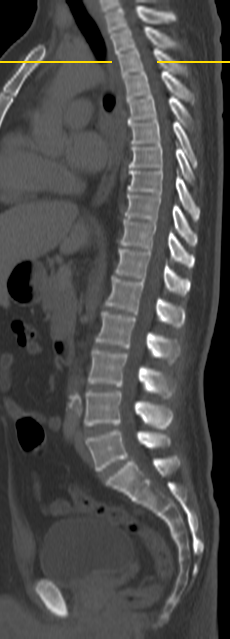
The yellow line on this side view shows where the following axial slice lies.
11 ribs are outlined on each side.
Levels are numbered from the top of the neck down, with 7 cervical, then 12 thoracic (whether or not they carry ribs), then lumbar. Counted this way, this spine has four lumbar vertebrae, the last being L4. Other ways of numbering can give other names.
The line runs through the body of T3.
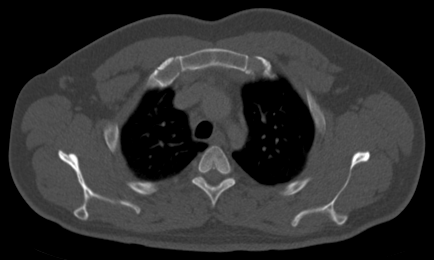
CT, axial slice, bone window.
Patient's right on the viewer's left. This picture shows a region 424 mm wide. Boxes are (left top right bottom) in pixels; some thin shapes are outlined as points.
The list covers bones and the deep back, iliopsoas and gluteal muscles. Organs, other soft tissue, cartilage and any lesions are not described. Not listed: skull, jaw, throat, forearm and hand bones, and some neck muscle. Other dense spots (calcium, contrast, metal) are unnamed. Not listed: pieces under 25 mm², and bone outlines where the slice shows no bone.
| Structure | Location |
|---|---|
| T3 vertebra | (198 147 229 173) and outline 195,177 202,177 212,187 216,187 226,179 232,179 234,184 224,189 213,204 209,194 197,184 192,183 |
| left 1st rib | (257 56 276 77) |
| left 2nd rib | (307 91 325 130) |
| left 3rd rib | (280 179 308 195) |
| right 1st rib | (144 57 174 89) |
| right 2nd rib | (104 125 117 152) |
| right 3rd rib | (127 182 156 193) |
| sternum | (181 48 248 71) |
| left scapula | outline 359,151 367,151 369,158 352,168 346,185 334,203 335,211 344,215 346,219 339,224 327,213 312,212 304,215 296,226 292,226 291,222 299,212 308,207 324,205 336,195 346,181 352,156 |
| right scapula | outline 60,150 77,156 84,180 92,190 109,199 127,200 140,208 139,213 125,205 91,198 86,205 88,216 85,219 76,216 74,211 83,202 83,192 74,170 60,159 |
| left deep back muscles | (220 190 256 218) |
| right deep back muscles | (169 188 208 218) |